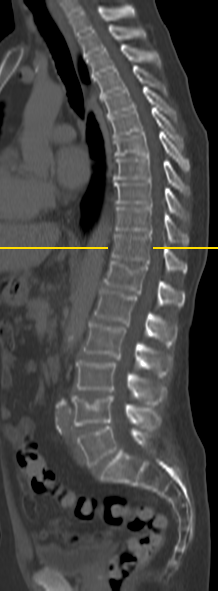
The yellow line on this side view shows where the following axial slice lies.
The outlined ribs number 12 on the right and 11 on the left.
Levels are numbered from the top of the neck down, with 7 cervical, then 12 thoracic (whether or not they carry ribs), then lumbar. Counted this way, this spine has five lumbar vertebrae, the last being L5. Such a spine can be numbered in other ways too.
Level: T11.
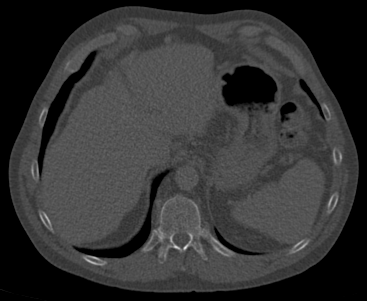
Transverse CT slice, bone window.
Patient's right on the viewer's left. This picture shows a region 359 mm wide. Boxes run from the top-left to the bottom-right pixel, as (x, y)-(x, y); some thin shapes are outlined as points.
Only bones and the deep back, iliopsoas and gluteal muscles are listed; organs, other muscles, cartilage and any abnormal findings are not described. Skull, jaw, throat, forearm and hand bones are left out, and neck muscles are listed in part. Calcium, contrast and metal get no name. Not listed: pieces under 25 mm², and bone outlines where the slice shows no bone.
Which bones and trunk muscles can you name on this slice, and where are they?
Anatomy:
- T11 vertebra: (157, 194)-(206, 261)
- Left 7th rib: (322, 104)-(330, 120)
- Left 8th rib: (333, 148)-(341, 164)
- Left 9th rib: (327, 193)-(337, 213)
- Left 10th rib: (288, 239)-(309, 254)
- Left 11th rib: (202, 229)-(235, 256)
- Right 6th rib: (65, 62)-(74, 72)
- Right 7th rib: (39, 108)-(47, 127)
- Right 8th rib: (31, 161)-(38, 181)
- Right 9th rib: (39, 211)-(53, 232)
- Right 10th rib: (84, 256)-(106, 264)
- Right 11th rib: (141, 230)-(159, 251)
- Left deep back muscles: (188, 255)-(256, 280)
- Right deep back muscles: (116, 255)-(178, 277)